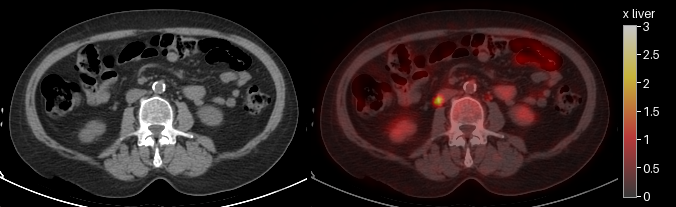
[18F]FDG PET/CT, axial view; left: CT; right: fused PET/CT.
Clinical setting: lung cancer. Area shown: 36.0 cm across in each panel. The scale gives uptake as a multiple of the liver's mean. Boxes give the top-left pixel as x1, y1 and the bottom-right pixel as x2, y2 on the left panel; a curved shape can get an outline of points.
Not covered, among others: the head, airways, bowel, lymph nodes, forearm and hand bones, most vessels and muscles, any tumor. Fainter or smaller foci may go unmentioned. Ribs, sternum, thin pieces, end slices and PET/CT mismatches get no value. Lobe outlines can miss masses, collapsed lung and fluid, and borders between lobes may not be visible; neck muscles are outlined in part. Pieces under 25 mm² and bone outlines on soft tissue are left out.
Abdomen.
| Structure | Location | Uptake |
|---|---|---|
| left kidney | x1=198 y1=106 x2=222 y2=124 | mean uptake 0.8 times the liver's |
| right kidney | x1=79 y1=120 x2=105 y2=141 | mean uptake 0.8 times the liver's |
| aorta | x1=152 y1=80 x2=164 y2=92 | - |
| inferior vena cava | x1=125 y1=88 x2=144 y2=103 | - |
| left deep back muscles | x1=163 y1=140 x2=208 y2=173 | mean uptake 0.2 times the liver's |
| right deep back muscles | x1=106 y1=145 x2=150 y2=177 | mean uptake 0.3 times the liver's |
| left psoas | x1=176 y1=103 x2=191 y2=129 | mean uptake 0.2 times the liver's |
| right psoas | x1=122 y1=108 x2=134 y2=134 | mean uptake 0.3 times the liver's |
| vertebrae (parts of two levels) | x1=133 y1=97 x2=191 y2=145 and x1=160 y1=137 x2=168 y2=143 and x1=144 y1=138 x2=153 y2=145 and x1=154 y1=150 x2=161 y2=166 | mean uptake 0.7 times the liver's |